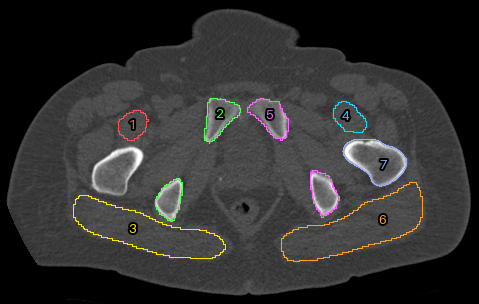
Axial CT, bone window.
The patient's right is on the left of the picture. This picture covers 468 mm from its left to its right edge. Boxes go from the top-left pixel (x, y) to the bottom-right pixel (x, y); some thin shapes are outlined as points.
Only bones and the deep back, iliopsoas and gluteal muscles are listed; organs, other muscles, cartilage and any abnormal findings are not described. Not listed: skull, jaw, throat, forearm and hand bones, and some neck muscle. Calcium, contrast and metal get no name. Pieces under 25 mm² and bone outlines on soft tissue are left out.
Pelvic level.
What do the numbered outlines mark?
1: right iliopsoas
2: right hip bone
3: right gluteus maximus
4: left iliopsoas
5: left hip bone
6: left gluteus maximus
7: left femur
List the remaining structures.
Right femur: (91, 145) to (143, 195)